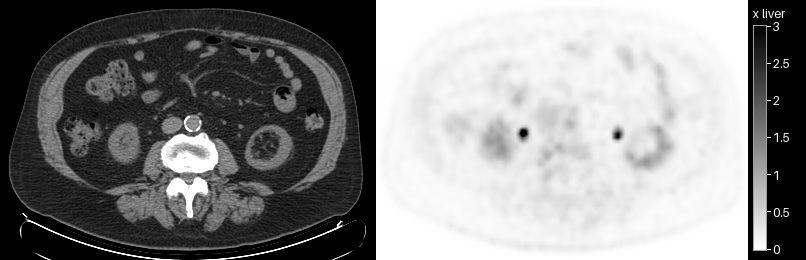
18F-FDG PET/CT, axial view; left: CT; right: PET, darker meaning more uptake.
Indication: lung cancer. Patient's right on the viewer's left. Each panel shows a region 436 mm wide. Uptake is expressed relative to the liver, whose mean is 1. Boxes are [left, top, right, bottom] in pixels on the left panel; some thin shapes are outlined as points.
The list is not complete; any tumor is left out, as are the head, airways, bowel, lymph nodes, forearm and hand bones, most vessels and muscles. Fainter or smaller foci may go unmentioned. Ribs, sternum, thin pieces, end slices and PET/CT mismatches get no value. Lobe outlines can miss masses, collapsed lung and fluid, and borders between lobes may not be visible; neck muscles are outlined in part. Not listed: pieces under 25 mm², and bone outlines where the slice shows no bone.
Abdominal level.
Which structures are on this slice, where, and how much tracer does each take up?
Anatomy and uptake:
- Left kidney: [245, 124, 292, 169]; about 0.9 x liver
- Right kidney: [108, 123, 139, 163]; about 0.9 x liver
- Aorta: [184, 115, 200, 131]; about 0.8 x liver
- IVC: [161, 117, 181, 132]; about 0.6 x liver
- Left paraspinal muscles: [195, 190, 259, 227]; about 0.3 x liver
- Right paraspinal muscles: [120, 192, 184, 225]; about 0.2 x liver
- Left psoas muscle: [217, 142, 235, 176]; about 0.2 x liver
- Right psoas muscle: [144, 144, 160, 178]; about 0.3 x liver
- Vertebrae (parts of two levels): [162, 138, 217, 172] and [197, 178, 207, 191] and [167, 179, 179, 195] and outline 195,180 198,181 203,191 197,191 193,195 190,201 192,214 188,216 184,194 182,192 173,193 177,182 181,181 191,186
On PET there is increased uptake at [239, 132, 244, 138], in or next to the left kidney (peak above the display maximum of 3 x liver). Increased uptake in or close to the right kidney lies at [144, 129, 151, 137]; peak above the display maximum of 3 x liver.